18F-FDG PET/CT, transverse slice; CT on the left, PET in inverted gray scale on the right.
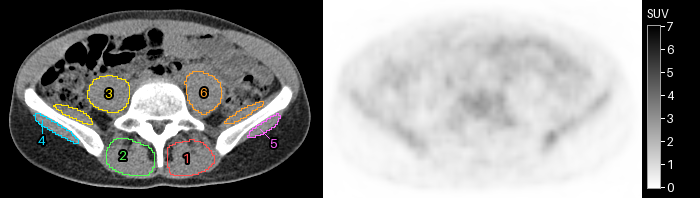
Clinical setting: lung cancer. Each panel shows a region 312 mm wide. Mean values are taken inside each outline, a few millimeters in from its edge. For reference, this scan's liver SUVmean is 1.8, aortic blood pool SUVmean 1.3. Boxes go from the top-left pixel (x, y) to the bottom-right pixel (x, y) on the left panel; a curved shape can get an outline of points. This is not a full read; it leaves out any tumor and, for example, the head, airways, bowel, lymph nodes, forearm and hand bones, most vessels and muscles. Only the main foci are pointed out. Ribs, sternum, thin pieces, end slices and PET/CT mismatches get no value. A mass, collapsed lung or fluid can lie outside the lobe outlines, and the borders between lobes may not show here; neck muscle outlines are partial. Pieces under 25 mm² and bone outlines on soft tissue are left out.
Lower abdomen, at the iliac crests.
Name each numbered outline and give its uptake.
1: left deep back muscles, SUVmean about 0.6
2: right deep back muscles, SUVmean about 0.6
3: right psoas and iliacus, SUVmean about 1.0
4: right gluteus medius, SUVmean about 0.8
5: left gluteus medius
6: left psoas and iliacus, SUVmean about 0.9
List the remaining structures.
Left common iliac artery: (173, 75) to (183, 83)
Left iliac vein: (164, 76) to (175, 81)
Right iliac vein: (132, 79) to (140, 84)
Left ilium: outline (284, 85) (291, 88) (288, 104) (250, 127) (228, 152) (219, 154) (216, 142) (222, 131) (262, 110); SUVmean about 1.8
Right ilium: outline (29, 87) (59, 115) (94, 130) (103, 144) (100, 155) (87, 151) (68, 127) (25, 103) (24, 90); SUVmean about 1.7
Vertebra: outline (158, 82) (177, 87) (188, 114) (203, 125) (201, 129) (179, 129) (166, 138) (161, 147) (161, 166) (158, 166) (158, 152) (151, 141) (137, 130) (121, 129) (115, 124) (116, 119) (129, 112) (133, 95) (142, 85); SUVmean about 2.0